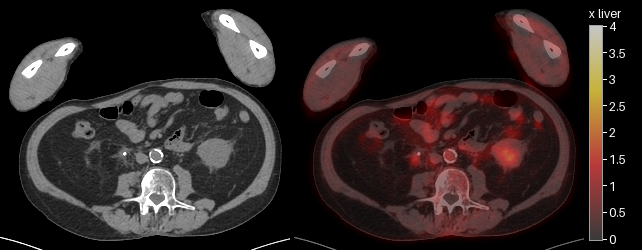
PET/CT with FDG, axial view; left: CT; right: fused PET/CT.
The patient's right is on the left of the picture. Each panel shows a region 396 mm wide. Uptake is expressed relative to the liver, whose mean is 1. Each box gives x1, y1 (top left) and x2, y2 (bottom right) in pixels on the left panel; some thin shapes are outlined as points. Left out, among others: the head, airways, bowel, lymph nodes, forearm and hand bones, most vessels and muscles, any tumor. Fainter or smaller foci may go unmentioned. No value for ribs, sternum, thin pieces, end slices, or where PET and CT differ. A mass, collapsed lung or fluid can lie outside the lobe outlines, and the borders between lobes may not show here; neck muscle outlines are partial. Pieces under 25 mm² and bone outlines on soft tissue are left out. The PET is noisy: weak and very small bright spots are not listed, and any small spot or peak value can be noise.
The slice passes through the abdomen.
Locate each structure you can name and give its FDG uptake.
Outlined structures:
- Left kidney: x1=197 y1=138 x2=230 y2=167; mean uptake 1.2 times the liver's
- Aorta: x1=149 y1=149 x2=162 y2=161; mean uptake 0.9 times the liver's
- Inferior vena cava: x1=136 y1=152 x2=147 y2=162
- Left deep back muscles: x1=161 y1=210 x2=205 y2=231; mean uptake 0.5 times the liver's
- Right deep back muscles: x1=105 y1=210 x2=152 y2=233; mean uptake 0.4 times the liver's
- Left psoas: x1=175 y1=167 x2=190 y2=199; mean uptake 0.3 times the liver's
- Right psoas: x1=118 y1=173 x2=133 y2=197; mean uptake 0.3 times the liver's
- Vertebrae (parts of two levels): outline 153,169 162,169 170,173 174,181 174,198 193,206 194,209 175,206 173,214 169,214 168,207 164,204 161,204 156,211 152,204 146,204 142,214 137,200 126,200 140,197 142,180 146,173 and x1=145 y1=207 x2=148 y2=212; mean uptake 0.6 times the liver's